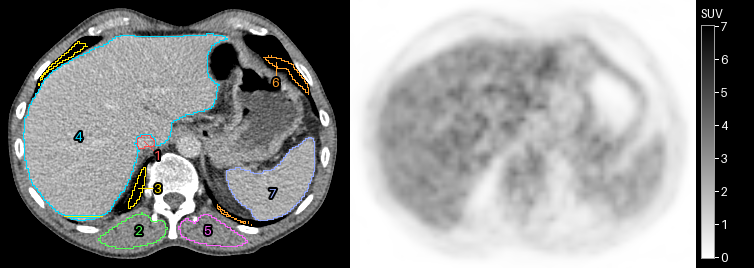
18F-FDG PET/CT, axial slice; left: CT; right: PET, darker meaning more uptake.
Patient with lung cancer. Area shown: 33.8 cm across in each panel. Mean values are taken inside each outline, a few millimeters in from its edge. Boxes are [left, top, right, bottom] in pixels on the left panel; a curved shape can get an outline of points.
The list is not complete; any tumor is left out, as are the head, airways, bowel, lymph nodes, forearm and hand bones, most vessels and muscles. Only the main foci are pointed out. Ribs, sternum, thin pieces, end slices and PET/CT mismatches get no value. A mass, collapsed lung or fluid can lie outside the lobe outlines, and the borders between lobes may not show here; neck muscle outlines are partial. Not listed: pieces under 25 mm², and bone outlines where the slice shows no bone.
Level of the lung bases and upper abdomen.
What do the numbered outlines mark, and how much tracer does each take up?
1: inferior vena cava
2: right deep back muscles, SUVmean 0.7
3: right lower lobe
4: liver, SUVmean 2.8
5: left deep back muscles, SUVmean 0.7
6: left lower lobe
7: spleen, SUVmean 2.2
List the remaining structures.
Right middle lobe: [78, 38, 96, 45]
Left upper lobe: [248, 36, 290, 62]
Aorta: [175, 135, 200, 157]; SUVmean 2.0
Vertebrae (parts of two levels): [149, 153, 197, 208] and outline 188,207 193,207 193,211 183,214 174,223 176,237 169,237 169,230 171,229 169,218 157,209 168,210 174,215 178,210 187,209 and [152, 212, 156, 220]; SUVmean 2.6
Right ribs: [35, 61, 50, 77] and [17, 101, 25, 117] and [15, 138, 22, 156] and [29, 187, 42, 206] and [77, 226, 97, 231]
Left ribs: [295, 63, 311, 83] and [320, 110, 328, 125] and [322, 147, 328, 165] and [297, 195, 311, 213] and [238, 226, 257, 233]